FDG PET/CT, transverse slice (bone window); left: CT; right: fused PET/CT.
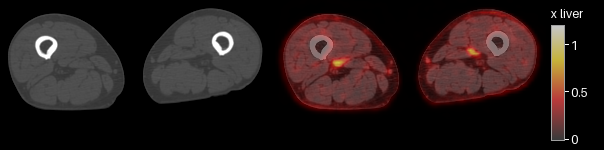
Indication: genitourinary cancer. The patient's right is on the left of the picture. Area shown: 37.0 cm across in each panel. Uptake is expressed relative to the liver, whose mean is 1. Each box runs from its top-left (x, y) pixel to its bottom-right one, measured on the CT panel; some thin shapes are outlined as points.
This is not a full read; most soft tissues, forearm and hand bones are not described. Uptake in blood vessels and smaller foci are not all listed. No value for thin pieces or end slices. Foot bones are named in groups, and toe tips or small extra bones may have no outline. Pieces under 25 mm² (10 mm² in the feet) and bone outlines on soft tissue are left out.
Thigh level.
Left femur (211, 31) to (233, 55): mean uptake 0.1 times the liver's. The right femur is at (35, 35) to (57, 59), mean uptake 0.1 times the liver's.